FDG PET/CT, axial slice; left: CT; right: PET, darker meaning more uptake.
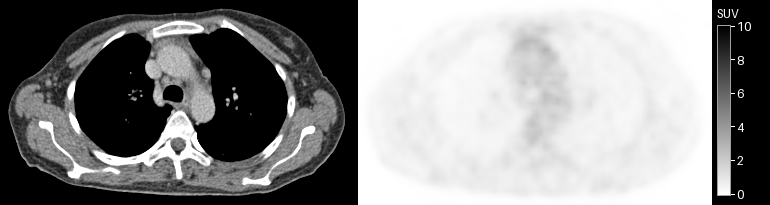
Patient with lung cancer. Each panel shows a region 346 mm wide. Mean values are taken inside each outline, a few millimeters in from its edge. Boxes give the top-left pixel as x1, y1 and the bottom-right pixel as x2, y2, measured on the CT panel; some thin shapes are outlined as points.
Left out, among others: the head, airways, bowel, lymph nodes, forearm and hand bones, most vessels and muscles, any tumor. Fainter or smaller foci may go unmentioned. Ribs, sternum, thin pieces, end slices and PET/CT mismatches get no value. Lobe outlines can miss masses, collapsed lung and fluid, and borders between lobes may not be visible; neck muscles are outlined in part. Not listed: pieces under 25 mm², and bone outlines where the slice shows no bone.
Chest.
| Structure | Location | Uptake |
|---|---|---|
| left lower lobe | x1=195 y1=124 x2=265 y2=160 | SUVmean 0.6 |
| left upper lobe | x1=191 y1=29 x2=287 y2=145 | SUVmean 0.5 |
| right upper lobe | x1=75 y1=35 x2=170 y2=156 | SUVmean 0.4 |
| aorta | x1=157 y1=46 x2=194 y2=77 and x1=191 y1=87 x2=214 y2=122 | SUVmean 1.8 |
| left deep back muscles | x1=182 y1=160 x2=207 y2=179 | SUVmean 0.8 |
| right deep back muscles | x1=146 y1=158 x2=173 y2=177 | SUVmean 0.8 |
| left scapula | outline 308,126 313,126 314,130 302,138 298,150 293,155 271,169 267,184 243,182 245,177 262,178 276,163 289,156 297,147 302,130 | - |
| right scapula | outline 40,121 52,125 56,143 80,166 92,170 110,166 117,171 84,172 78,177 70,176 68,173 73,168 73,162 55,145 50,132 39,125 | - |
| sternum | x1=153 y1=21 x2=202 y2=36 | - |
| vertebrae (parts of two levels) | x1=165 y1=112 x2=193 y2=136 and outline 183,137 188,137 188,142 190,143 191,148 193,149 194,151 199,152 200,154 204,155 204,156 207,158 208,160 207,165 203,165 203,164 202,163 200,163 198,160 194,159 193,157 191,157 190,156 186,156 185,157 172,157 171,156 169,156 168,154 166,154 165,156 159,157 158,159 155,159 153,162 151,163 145,163 145,160 149,155 151,155 153,154 155,151 158,151 159,149 161,149 163,146 168,142 168,141 168,143 170,144 170,148 171,150 173,151 174,156 175,157 179,157 180,156 180,154 182,153 182,151 184,151 186,147 186,140 185,138 and x1=174 y1=158 x2=181 y2=177 | SUVmean 1.9 |
| right ribs | x1=103 y1=32 x2=124 y2=46 and x1=68 y1=81 x2=74 y2=99 and x1=69 y1=114 x2=79 y2=133 and outline 162,134 164,141 161,146 143,161 109,163 95,154 99,152 114,157 134,157 151,148 | - |
| left ribs | x1=223 y1=22 x2=242 y2=34 and x1=276 y1=64 x2=284 y2=80 and x1=288 y1=97 x2=293 y2=116 and x1=192 y1=134 x2=210 y2=159 and x1=263 y1=135 x2=281 y2=157 | - |